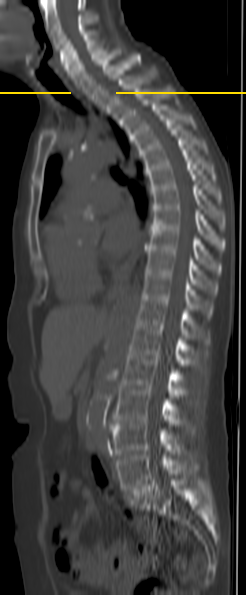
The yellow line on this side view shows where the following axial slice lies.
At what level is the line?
Level: T1.
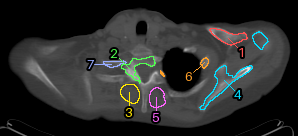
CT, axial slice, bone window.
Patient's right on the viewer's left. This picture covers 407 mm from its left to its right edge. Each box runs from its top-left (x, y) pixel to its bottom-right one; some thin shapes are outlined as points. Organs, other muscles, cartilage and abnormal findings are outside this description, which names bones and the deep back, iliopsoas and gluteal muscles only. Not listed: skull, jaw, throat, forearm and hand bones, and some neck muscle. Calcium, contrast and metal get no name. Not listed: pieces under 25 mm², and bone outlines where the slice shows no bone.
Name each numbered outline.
1: left clavicle
2: T1 vertebra
3: right deep back muscles
4: left scapula
5: left deep back muscles
6: left 2nd rib
7: right 1st rib
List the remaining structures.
Part of C7: (129, 45) to (151, 56)
Part of T2: outline (153, 72) (156, 72) (163, 79) (163, 82) (147, 85) (146, 109) (143, 112) (141, 110) (142, 88) (140, 83) (145, 84) and (121, 75) to (132, 83)
Left 1st rib: (184, 47) to (194, 52) and (155, 57) to (162, 61)
Left 3rd rib: outline (204, 80) (201, 90) (198, 89) (185, 96) (172, 96) (169, 94) (168, 90) (172, 92) (186, 93)
Right 2nd rib: (98, 75) to (123, 81)
Left humerus: (263, 42) to (269, 50)
Right scapula: outline (31, 62) (39, 67) (48, 80) (61, 92) (60, 93) (28, 69) (28, 65) and (85, 78) to (92, 103)